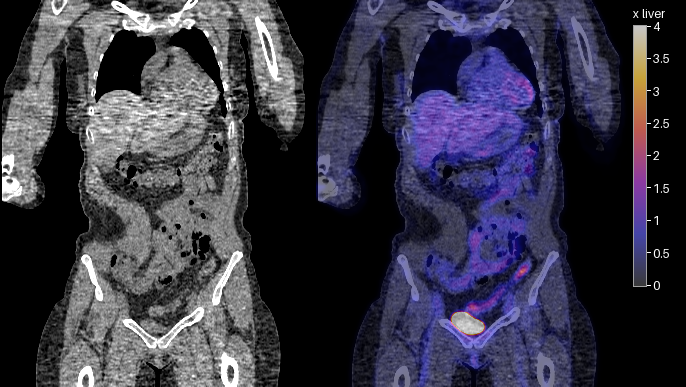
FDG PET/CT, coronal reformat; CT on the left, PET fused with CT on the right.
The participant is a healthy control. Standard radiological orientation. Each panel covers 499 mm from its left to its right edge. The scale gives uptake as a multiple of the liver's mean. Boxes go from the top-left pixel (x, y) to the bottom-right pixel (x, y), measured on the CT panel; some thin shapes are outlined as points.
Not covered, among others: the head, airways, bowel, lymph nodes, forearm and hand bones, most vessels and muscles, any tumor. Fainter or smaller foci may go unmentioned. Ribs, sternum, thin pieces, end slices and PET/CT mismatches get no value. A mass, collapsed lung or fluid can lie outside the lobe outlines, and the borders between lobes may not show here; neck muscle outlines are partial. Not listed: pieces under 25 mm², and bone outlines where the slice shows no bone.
The plane lies in the front part of the trunk.
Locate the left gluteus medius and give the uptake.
At (232, 267) to (248, 310); mean uptake 0.3 times the liver's.
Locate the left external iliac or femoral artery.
At (191, 292) to (196, 300).
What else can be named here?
Left humerus: outline (256, 16) (263, 23) (270, 37) (276, 63) (275, 80) (269, 71) (264, 56) (255, 22); mean uptake 0.3 times the liver's
Right clavicle: outline (112, 1) (118, 1) (132, 12) (147, 15) (148, 24) (145, 27) (137, 24) (128, 14) (114, 8); mean uptake 0.4 times the liver's
Right femur: (77, 365) to (93, 386); mean uptake 0.2 times the liver's
Left femur: (221, 352) to (237, 386); mean uptake 0.3 times the liver's
Right middle lobe: (95, 62) to (144, 100); mean uptake 0.2 times the liver's
Right gluteus medius: (70, 284) to (78, 304)
Right ribs: (122, 21) to (128, 30) and (110, 35) to (114, 40) and (100, 54) to (102, 61) and (94, 72) to (96, 80) and (92, 88) to (95, 96) and (89, 107) to (93, 113) and (86, 129) to (93, 143)
Right gluteus minimus: (82, 270) to (91, 298)
Left upper lobe: outline (182, 29) (185, 31) (197, 29) (206, 38) (219, 69) (219, 78) (223, 88) (221, 97) (225, 104) (225, 115) (222, 113) (220, 105) (221, 92) (215, 82) (186, 50) (175, 46) (171, 42) (171, 38); mean uptake 0.2 times the liver's
Right upper lobe: (101, 32) to (153, 65); mean uptake 0.2 times the liver's
Right external iliac or femoral artery: (117, 293) to (123, 304)
Gallbladder: (99, 160) to (112, 172)
Left acetabulum and pubic bone: outline (197, 306) (201, 306) (203, 309) (201, 317) (193, 323) (182, 327) (165, 348) (158, 348) (157, 340) (164, 336) (177, 322) (193, 312); mean uptake 0.8 times the liver's
Right external iliac or femoral vein: (119, 302) to (126, 314)
Right humerus: (1, 152) to (18, 190) and (51, 0) to (65, 14); mean uptake 0.2 times the liver's
Left ribs: (183, 19) to (193, 28) and (204, 31) to (207, 36) and (213, 47) to (215, 53) and (218, 62) to (221, 68) and (222, 82) to (226, 90) and (226, 101) to (229, 109) and (228, 123) to (232, 138)
Urinary bladder: (140, 320) to (166, 332); peak over 4 x liver, where the scale ends
Right ilium: outline (82, 255) (88, 255) (90, 258) (93, 275) (101, 292) (100, 300) (96, 298) (96, 293) (94, 292) (96, 286) (92, 283) (87, 268) (82, 263); mean uptake 0.5 times the liver's
Myocardium: outline (195, 70) (206, 73) (215, 85) (217, 96) (211, 106) (214, 97) (213, 89) (203, 77) (197, 77) (192, 86) (196, 99) (203, 106) (197, 105) (185, 91) (185, 78)
Right pubic bone: outline (122, 320) (134, 321) (141, 330) (154, 337) (156, 340) (154, 348) (149, 348) (143, 339) (127, 327); mean uptake 0.8 times the liver's
Sternum: (143, 23) to (154, 31) and (161, 23) to (167, 28)
Left external iliac or femoral vein: (186, 299) to (194, 311)
Left ventricle: (193, 78) to (213, 105); mean uptake 1.0 times the liver's
Left ilium: outline (235, 251) (241, 252) (241, 257) (229, 271) (228, 278) (221, 287) (217, 304) (213, 304) (212, 299) (216, 284) (226, 272) (230, 258); mean uptake 0.5 times the liver's
Liver: (90, 91) to (200, 165); mean uptake on this slice 1.0 times the whole liver's mean
Right iliopsoas: (91, 276) to (117, 343); mean uptake 0.4 times the liver's
Left clavicle: (167, 12) to (181, 25) and (183, 0) to (196, 9); mean uptake 0.5 times the liver's
Left gluteus minimus: (224, 271) to (237, 314); mean uptake 0.3 times the liver's
Right ventricle: (151, 51) to (198, 107); mean uptake 0.8 times the liver's
Stomach: (147, 117) to (204, 157); mean uptake 0.8 times the liver's
Right atrium: (141, 57) to (158, 80); mean uptake 0.7 times the liver's
Left iliopsoas: outline (226, 262) (226, 270) (213, 287) (208, 304) (205, 307) (197, 304) (197, 295) (202, 286) (212, 279) and (207, 321) to (226, 354); mean uptake 0.3 times the liver's
Increased uptake in or close to the urinary bladder lies at (135, 312) to (168, 335); peak over 4 x liver, where the scale ends. The bladder's area of uptake on PET is larger than its outline on the CT.